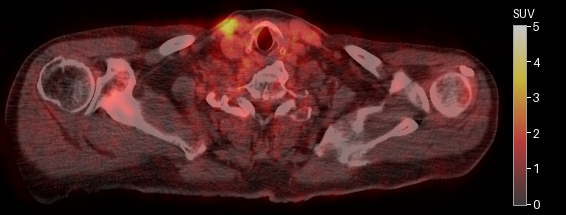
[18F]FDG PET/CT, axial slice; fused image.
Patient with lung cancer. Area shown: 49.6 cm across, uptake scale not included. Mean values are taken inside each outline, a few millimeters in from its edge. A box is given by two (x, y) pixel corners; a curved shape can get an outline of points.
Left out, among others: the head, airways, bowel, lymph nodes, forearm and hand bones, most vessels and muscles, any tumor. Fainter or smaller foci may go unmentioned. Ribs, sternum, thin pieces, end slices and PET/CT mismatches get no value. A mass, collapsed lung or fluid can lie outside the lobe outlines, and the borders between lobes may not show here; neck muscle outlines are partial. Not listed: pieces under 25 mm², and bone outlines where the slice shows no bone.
Lower neck.
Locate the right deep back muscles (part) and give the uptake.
At (224, 118)-(256, 154); SUVmean about 0.8.
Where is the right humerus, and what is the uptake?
At (38, 57)-(94, 112); SUVmean about 0.4.
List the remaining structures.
Right rib: (206, 93)-(221, 107)
Left humerus: (429, 66)-(473, 117); SUVmean about 0.9
Left deep back muscles (part): (271, 117)-(300, 154); SUVmean about 0.8
Vertebrae (parts of three levels): (262, 62)-(283, 72) and (244, 70)-(307, 99) and (221, 97)-(254, 116) and (276, 102)-(311, 121); SUVmean about 0.9
Left clavicle: (344, 44)-(379, 74); SUVmean about 0.6
Left scapula: (314, 107)-(417, 164) and (389, 70)-(429, 113); SUVmean about 0.8
Right clavicle: (160, 34)-(195, 54); SUVmean about 0.5
Right scapula: outline (107, 57) (122, 59) (131, 68) (134, 76) (131, 96) (139, 103) (144, 121) (163, 134) (180, 138) (194, 151) (201, 148) (195, 156) (189, 159) (178, 146) (119, 122) (101, 108) (85, 113) (97, 78) (107, 72); SUVmean about 1.2
There is a focus of increased uptake in the lower neck, right of the midline, in front of the spine (peak SUV 3.9 in this picture), at (223, 20)-(234, 30).